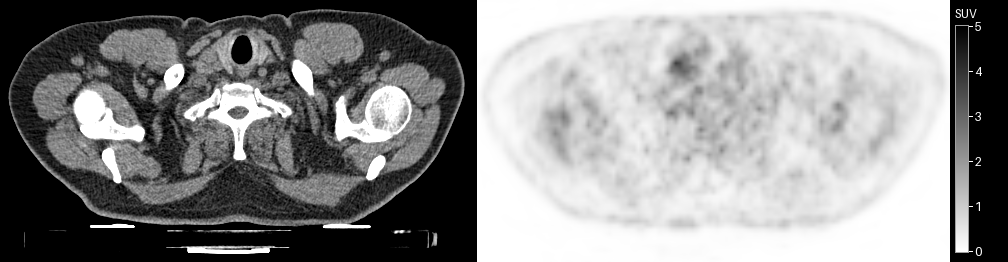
PET/CT with FDG, axial slice; left: CT; right: PET, darker meaning more uptake.
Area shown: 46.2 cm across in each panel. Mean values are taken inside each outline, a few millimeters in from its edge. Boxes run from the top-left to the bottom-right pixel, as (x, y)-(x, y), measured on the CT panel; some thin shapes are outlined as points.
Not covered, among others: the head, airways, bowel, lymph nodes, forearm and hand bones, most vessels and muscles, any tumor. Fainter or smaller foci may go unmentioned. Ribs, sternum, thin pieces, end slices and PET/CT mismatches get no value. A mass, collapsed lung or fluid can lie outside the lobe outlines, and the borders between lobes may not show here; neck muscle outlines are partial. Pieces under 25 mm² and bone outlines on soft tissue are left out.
The slice passes through the thoracic inlet.
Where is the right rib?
Outline (218, 90) (218, 101) (204, 109) (193, 120) (184, 115) (192, 106) (206, 101).
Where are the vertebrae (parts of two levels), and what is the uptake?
At (223, 84)-(251, 89) and outline (223, 93) (234, 98) (253, 96) (257, 106) (276, 112) (268, 117) (252, 118) (247, 124) (241, 143) (244, 158) (234, 157) (236, 136) (228, 123) (215, 117) (202, 117) (203, 113) (207, 115) (219, 108); mean SUV 1.4.
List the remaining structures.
Left rib: (256, 91)-(291, 115)
Right scapula: outline (110, 113) (120, 125) (137, 123) (143, 129) (140, 140) (122, 139) (114, 144) (114, 158) (120, 176) (118, 182) (102, 159) (107, 143) (85, 135) (80, 127) (94, 125); mean SUV 1.1
Right paraspinal muscles: (203, 124)-(231, 157); mean SUV 1.2
Right humerus: (73, 88)-(111, 125); mean SUV 1.3
Left clavicle: (292, 60)-(313, 95); mean SUV 1.0
Left humerus: (365, 86)-(411, 140); mean SUV 0.7
Left scapula: (335, 98)-(382, 142) and (367, 156)-(385, 178); mean SUV 1.2
Left paraspinal muscles: (246, 123)-(273, 158); mean SUV 1.1
Left lobe of the thyroid: (257, 44)-(269, 64)
Right lobe of the thyroid: (217, 41)-(231, 71)
Right clavicle: (165, 64)-(183, 90); mean SUV 0.7